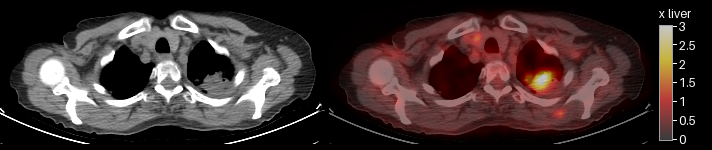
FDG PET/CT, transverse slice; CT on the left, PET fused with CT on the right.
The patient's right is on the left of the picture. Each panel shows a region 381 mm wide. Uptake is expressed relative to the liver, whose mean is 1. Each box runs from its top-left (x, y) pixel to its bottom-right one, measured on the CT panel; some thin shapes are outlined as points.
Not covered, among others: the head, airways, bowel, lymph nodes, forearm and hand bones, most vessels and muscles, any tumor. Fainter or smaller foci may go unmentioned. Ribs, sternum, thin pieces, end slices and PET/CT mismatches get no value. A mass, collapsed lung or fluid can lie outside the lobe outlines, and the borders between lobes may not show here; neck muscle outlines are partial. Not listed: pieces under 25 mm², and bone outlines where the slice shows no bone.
Lower neck and top of the chest.
| Structure | Location | Uptake |
|---|---|---|
| left upper lobe | (188, 42) to (231, 86) | mean uptake 0.4 times the liver's |
| right upper lobe | (102, 47) to (152, 97) | mean uptake 0.3 times the liver's |
| left thyroid lobe | (162, 31) to (179, 51) | - |
| right thyroid lobe | (145, 30) to (161, 49) | - |
| left deep back muscles | (172, 96) to (193, 113) | mean uptake 0.3 times the liver's |
| right deep back muscles | (141, 95) to (164, 112) | mean uptake 0.3 times the liver's |
| left clavicle | (173, 17) to (198, 32) | - |
| right clavicle | (118, 20) to (148, 39) | - |
| right humerus | (39, 59) to (66, 87) | mean uptake 0.3 times the liver's |
| left scapula | outline (266, 68) (273, 69) (278, 74) (279, 81) (265, 89) (260, 115) (253, 117) (254, 103) (247, 98) (239, 100) (262, 77) | mean uptake 0.3 times the liver's |
| right scapula | outline (65, 78) (71, 85) (85, 88) (86, 96) (92, 102) (77, 102) (75, 113) (80, 123) (75, 123) (66, 110) (68, 97) (55, 94) (52, 90) | mean uptake 0.4 times the liver's |
| vertebrae (parts of two levels) | (157, 63) to (179, 81) and (155, 86) to (181, 101) and (184, 92) to (194, 102) and (144, 93) to (151, 100) | - |
| right ribs | (101, 52) to (112, 65) and (150, 69) to (155, 78) and (94, 84) to (105, 92) and (106, 94) to (143, 105) | - |
| left ribs | (209, 40) to (227, 55) and (235, 71) to (243, 84) and outline (187, 85) (204, 97) (213, 100) (229, 99) (222, 104) (212, 105) (196, 99) (186, 87) | - |
Focal uptake in the chest, left of the midline, next to the left upper lobe, at (196, 70) to (225, 90): peak above 3 times the liver's mean, the top of the scale.